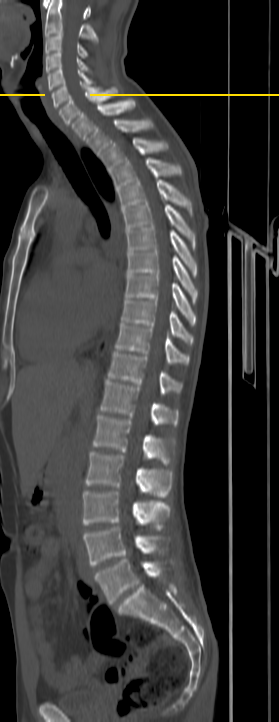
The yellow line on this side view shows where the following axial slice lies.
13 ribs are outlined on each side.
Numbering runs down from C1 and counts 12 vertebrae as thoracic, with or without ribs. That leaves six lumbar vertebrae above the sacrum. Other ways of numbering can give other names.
The slice is at C6.
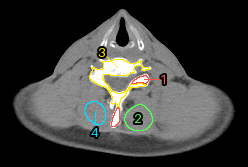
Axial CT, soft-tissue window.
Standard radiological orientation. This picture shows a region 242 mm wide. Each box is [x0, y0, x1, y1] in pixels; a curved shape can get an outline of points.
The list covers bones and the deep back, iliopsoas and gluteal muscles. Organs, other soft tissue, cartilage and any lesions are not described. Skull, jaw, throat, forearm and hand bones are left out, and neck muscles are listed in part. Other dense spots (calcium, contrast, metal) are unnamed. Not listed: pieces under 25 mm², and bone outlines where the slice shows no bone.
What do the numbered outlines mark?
1: C7 vertebra
2: left deep back muscles (part)
3: C6 vertebra
4: right deep back muscles (part)